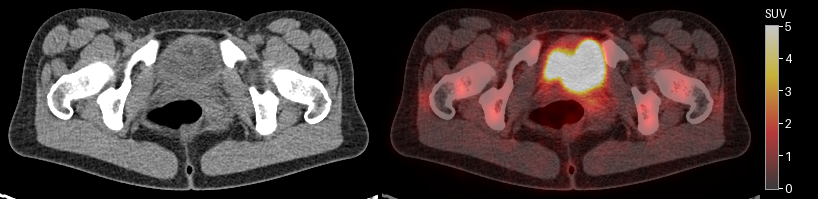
18F-FDG PET/CT, axial view; CT on the left, PET fused with CT on the right.
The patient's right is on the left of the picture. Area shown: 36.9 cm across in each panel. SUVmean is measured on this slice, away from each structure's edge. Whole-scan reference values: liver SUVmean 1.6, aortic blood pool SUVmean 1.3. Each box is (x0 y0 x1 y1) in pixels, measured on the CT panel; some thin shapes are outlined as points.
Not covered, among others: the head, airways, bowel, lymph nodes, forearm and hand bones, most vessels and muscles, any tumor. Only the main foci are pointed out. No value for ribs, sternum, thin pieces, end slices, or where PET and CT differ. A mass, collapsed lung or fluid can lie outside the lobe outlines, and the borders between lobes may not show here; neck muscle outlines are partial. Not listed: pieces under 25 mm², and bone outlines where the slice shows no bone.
The slice passes through the pelvis.
On this slice:
Bladder: (156 37 222 84); peak above the display maximum of SUV 5
Left femoral artery: (257 35 262 41)
Right femoral artery: (115 33 122 38)
Left femoral vein: (249 36 256 43)
Right femoral vein: (123 33 130 41)
Left gluteus maximus: (205 119 339 174); mean SUV 0.4
Right gluteus maximus: (38 115 173 177); mean SUV 0.4
Left iliopsoas muscle: (265 38 294 63); mean SUV 0.6
Right iliopsoas muscle: (84 35 114 55); mean SUV 0.6
Left ischium: (250 86 278 134); mean SUV 1.4
Left superior pubic ramus: (219 40 244 67); mean SUV 0.9
Right acetabulum, superior pubic ramus and ischium: outline 150,40 158,43 155,59 148,65 136,60 129,68 129,90 123,100 122,127 112,130 103,122 98,98 109,89 115,91 121,87 126,79 127,61; mean SUV 1.2
Left femur: (269 67 331 123); mean SUV 0.8
Right femur: (47 61 113 118); mean SUV 0.8